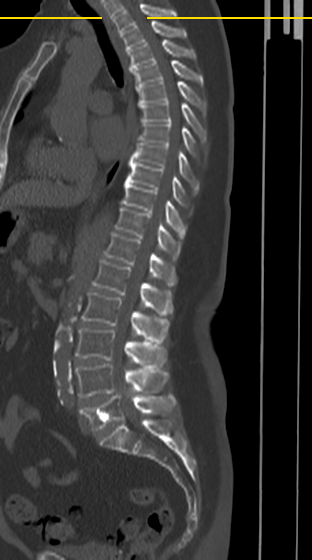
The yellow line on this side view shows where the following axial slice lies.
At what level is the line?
Level: T1.
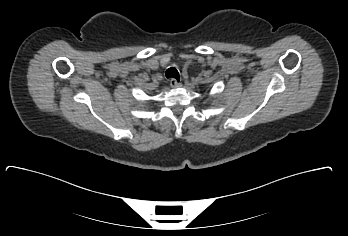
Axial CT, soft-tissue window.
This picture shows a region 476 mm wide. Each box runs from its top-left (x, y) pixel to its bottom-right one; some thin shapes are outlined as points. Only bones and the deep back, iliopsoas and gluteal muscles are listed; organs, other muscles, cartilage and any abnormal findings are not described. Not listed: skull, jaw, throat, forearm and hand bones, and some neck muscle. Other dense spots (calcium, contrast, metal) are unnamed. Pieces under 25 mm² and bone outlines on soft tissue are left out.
Structures:
- T1 vertebra: (165, 91) to (189, 105) and outline (184, 112) (189, 114) (182, 121) (180, 134) (176, 135) (177, 127) (174, 120) (171, 117) (165, 115) (165, 113) (171, 113) (178, 121) (180, 121) (184, 115)
- Part of T2: (185, 107) to (204, 119) and (152, 108) to (171, 120)
- Left 1st rib: (210, 81) to (223, 94)
- Left 2nd rib: (202, 108) to (223, 117)
- Right 1st rib: (132, 89) to (164, 99)
- Right 2nd rib: (131, 112) to (153, 117)
- Left clavicle: (195, 46) to (213, 53)
- Right clavicle: (137, 48) to (155, 57)
- Left humerus: (279, 49) to (300, 73)
- Right humerus: (52, 57) to (73, 77)
- Left scapula: outline (276, 74) (283, 79) (283, 90) (272, 94) (242, 128) (225, 125) (229, 118) (241, 118) (257, 109) (263, 102) (267, 87)
- Right scapula: outline (79, 92) (88, 95) (93, 111) (103, 121) (116, 128) (128, 129) (131, 136) (115, 138) (85, 103) (75, 100) (74, 97)
- Left deep back muscles: (183, 117) to (201, 135)
- Right deep back muscles: (153, 118) to (173, 135)